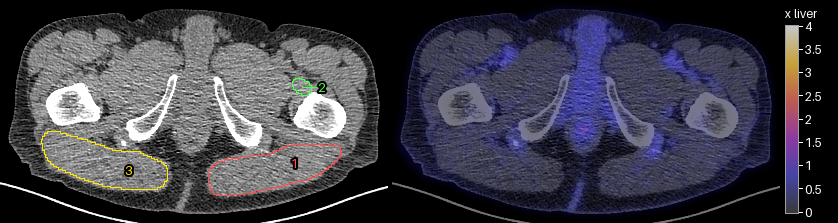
18F-FDG PET/CT, axial view; CT on the left, PET fused with CT on the right.
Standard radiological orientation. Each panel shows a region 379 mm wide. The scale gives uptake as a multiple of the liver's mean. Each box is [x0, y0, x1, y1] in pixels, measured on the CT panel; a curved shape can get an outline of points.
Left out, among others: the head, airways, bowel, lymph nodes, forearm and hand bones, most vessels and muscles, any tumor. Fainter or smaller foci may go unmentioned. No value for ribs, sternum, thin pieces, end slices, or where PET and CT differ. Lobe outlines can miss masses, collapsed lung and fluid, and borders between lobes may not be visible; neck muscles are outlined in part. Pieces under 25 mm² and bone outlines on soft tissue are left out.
Pelvis.
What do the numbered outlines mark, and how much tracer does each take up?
1: left gluteus maximus, mean uptake 0.2 times the liver's
2: left iliopsoas, mean uptake 0.2 times the liver's
3: right gluteus maximus, mean uptake 0.2 times the liver's
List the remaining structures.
Right iliopsoas: [87, 76, 95, 86]
Left inferior pubic (ischiopubic) ramus and ischium: outline 215,76 220,78 229,104 248,121 261,125 257,146 244,146 228,129 216,100; mean uptake 0.2 times the liver's
Right inferior pubic (ischiopubic) ramus and ischium: outline 172,74 177,74 175,89 154,134 144,140 132,140 125,129 127,122 161,101; mean uptake 0.2 times the liver's
Left femur: [294, 92, 346, 138]; mean uptake 0.1 times the liver's
Right femur: [45, 83, 99, 125]; mean uptake 0.1 times the liver's